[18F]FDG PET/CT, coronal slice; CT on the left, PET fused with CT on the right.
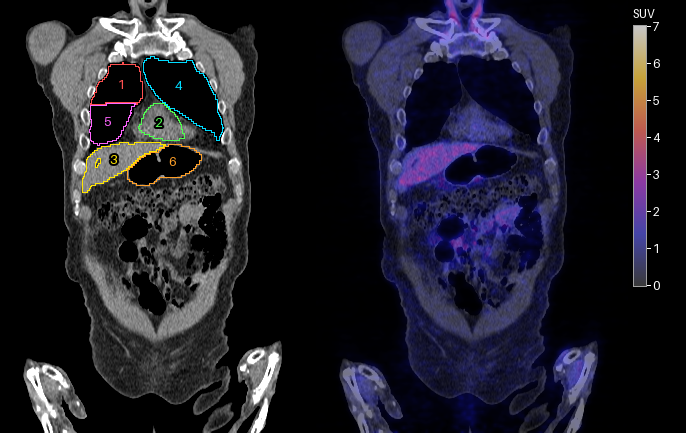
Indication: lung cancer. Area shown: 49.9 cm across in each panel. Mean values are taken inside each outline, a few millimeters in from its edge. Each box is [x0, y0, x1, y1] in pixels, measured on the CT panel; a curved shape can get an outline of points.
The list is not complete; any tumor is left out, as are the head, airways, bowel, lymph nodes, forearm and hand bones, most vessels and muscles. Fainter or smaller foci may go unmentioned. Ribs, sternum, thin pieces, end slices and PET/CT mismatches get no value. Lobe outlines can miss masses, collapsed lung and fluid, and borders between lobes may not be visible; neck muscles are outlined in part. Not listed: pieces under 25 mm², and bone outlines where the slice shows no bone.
The plane lies in the front part of the trunk.
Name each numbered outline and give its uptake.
1: upper lobe of the right lung, mean SUV 0.3, well below the liver
2: right ventricle, mean SUV 1.0, below the liver
3: liver, mean SUV 2.1
4: upper lobe of the left lung, mean SUV 0.3, well below the liver
5: middle lobe of the right lung, mean SUV 0.3, well below the liver
6: stomach with its contents, mean SUV 0.3, well below the liver
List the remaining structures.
Lower lobe of the right lung: [90, 146, 93, 149]
Heart muscle: [182, 122, 195, 136]
Left clavicle: [157, 19, 182, 35]; mean SUV 1.5
Right clavicle: [100, 19, 139, 38]; mean SUV 1.2
Sternum: [132, 28, 167, 55]
Right ribs: [116, 41, 135, 57] and [108, 52, 116, 61] and [97, 69, 105, 76] and [87, 86, 93, 96] and [80, 109, 89, 123] and [80, 133, 89, 147]
Left ribs: [166, 30, 182, 53] and [185, 49, 191, 55] and [196, 62, 203, 72] and [210, 81, 215, 89] and [218, 101, 225, 113] and [224, 127, 231, 140] and [235, 157, 238, 162]
There is a focus of increased uptake in the lower neck or upper chest, left of the midline, next to the left clavicle (SUV up to 3.2 here), at [158, 7, 163, 16]. Focal uptake in the lower neck or upper chest, right of the midline, at [135, 13, 137, 16]: SUV up to 3.1 here.